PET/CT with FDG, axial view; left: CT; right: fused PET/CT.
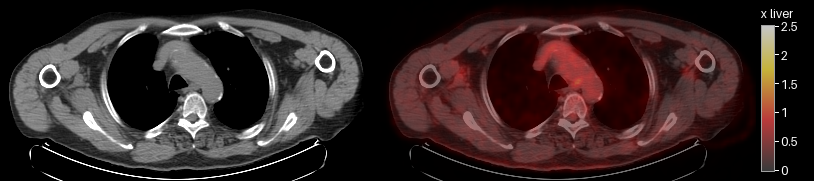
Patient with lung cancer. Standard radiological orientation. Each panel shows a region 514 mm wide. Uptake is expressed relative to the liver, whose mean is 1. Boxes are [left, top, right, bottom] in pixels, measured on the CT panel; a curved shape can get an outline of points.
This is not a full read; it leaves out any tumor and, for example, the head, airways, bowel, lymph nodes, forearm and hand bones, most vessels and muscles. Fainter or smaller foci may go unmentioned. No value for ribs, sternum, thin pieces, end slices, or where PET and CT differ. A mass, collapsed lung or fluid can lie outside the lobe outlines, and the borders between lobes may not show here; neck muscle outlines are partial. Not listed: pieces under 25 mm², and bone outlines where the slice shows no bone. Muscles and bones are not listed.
Chest.
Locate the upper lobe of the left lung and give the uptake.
At [193, 32, 268, 111]; about 0.2 x liver.
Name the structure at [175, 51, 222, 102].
Aorta, about 0.7 x liver.
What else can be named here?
Upper lobe of the right lung: [108, 35, 177, 129]; about 0.2 x liver
Lower lobe of the left lung: [214, 105, 262, 128]; about 0.2 x liver